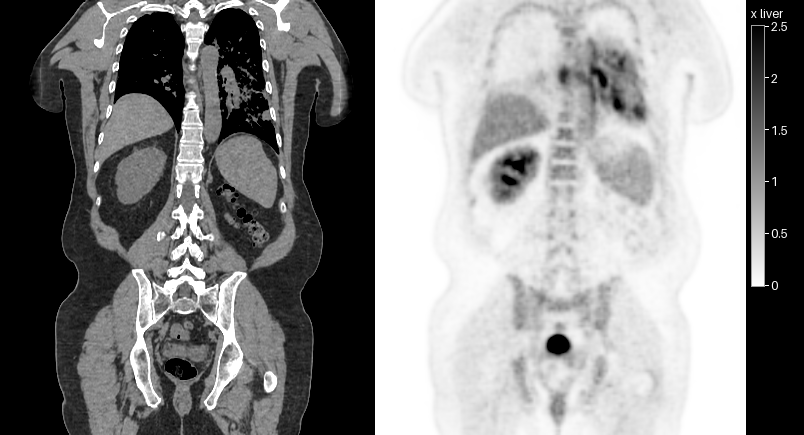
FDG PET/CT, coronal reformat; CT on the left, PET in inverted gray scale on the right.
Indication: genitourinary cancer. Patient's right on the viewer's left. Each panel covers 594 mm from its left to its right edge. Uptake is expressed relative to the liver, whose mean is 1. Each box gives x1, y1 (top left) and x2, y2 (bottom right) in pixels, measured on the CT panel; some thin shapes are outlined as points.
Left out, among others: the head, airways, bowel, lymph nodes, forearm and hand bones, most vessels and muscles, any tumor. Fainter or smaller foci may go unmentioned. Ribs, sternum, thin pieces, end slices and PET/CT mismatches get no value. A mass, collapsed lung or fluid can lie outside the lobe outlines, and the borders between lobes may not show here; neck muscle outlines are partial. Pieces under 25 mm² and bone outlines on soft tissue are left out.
The plane lies in the back part of the trunk.
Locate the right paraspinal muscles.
At x1=156 y1=256 x2=174 y2=271 and x1=174 y1=0 x2=185 y2=3.
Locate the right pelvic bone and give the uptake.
At x1=130 y1=269 x2=160 y2=408; about 0.8 x liver.
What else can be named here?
Left gluteus medius: x1=236 y1=281 x2=278 y2=368; about 0.3 x liver
Liver: x1=98 y1=94 x2=173 y2=162; mean uptake on this slice 1.1 times the whole liver's mean
Left ribs: x1=214 y1=0 x2=242 y2=12 and x1=250 y1=7 x2=256 y2=14 and x1=256 y1=21 x2=262 y2=30 and x1=205 y1=25 x2=207 y2=30 and x1=260 y1=40 x2=264 y2=49 and x1=262 y1=60 x2=268 y2=71 and x1=266 y1=82 x2=271 y2=93 and x1=270 y1=107 x2=274 y2=119 and x1=276 y1=133 x2=280 y2=145 and x1=280 y1=166 x2=284 y2=178 and x1=281 y1=202 x2=285 y2=211
Right psoas muscle: x1=167 y1=187 x2=173 y2=208
Left femur: x1=264 y1=371 x2=276 y2=392; about 0.2 x liver
Right gluteus medius: x1=114 y1=274 x2=137 y2=331; about 0.3 x liver
Left scapula: outline 249,0 261,0 270,4 279,0 288,0 279,13 281,20 289,23 288,30 279,30 276,13 270,6 259,0; about 0.5 x liver
Aorta: x1=200 y1=47 x2=220 y2=144; about 1.0 x liver
Sacrum: x1=151 y1=283 x2=217 y2=323; about 0.9 x liver
Lower lobe of the right lung: x1=115 y1=60 x2=184 y2=131; about 0.5 x liver
Right scapula: outline 141,1 147,3 117,12 108,19 104,26 102,46 98,47 94,41 99,40 103,36 103,25 106,21 98,3 102,3 103,8 107,12 114,13
Left gluteus minimus: outline 240,337 242,338 243,342 249,347 250,352 253,356 252,359 249,356 247,356 244,352 240,343
Right gluteus maximus: x1=81 y1=306 x2=118 y2=434; about 0.3 x liver
Lower lobe of the left lung: outline 226,111 227,117 231,113 242,111 243,121 250,126 252,123 256,126 259,125 258,123 263,126 271,126 274,144 277,146 278,153 270,145 249,132 233,132 218,143 223,125 222,114 and x1=243 y1=79 x2=267 y2=109 and x1=218 y1=64 x2=221 y2=68; about 0.4 x liver away from the focus
Left iliac bone, acetabulum and ischium: outline 237,271 245,274 243,279 237,283 234,291 232,309 234,339 241,350 242,362 236,375 220,391 214,408 207,409 204,401 214,389 218,357 221,355 224,342 224,334 215,324 219,305 219,291 221,290 221,284 233,272; about 0.6 x liver
Left paraspinal muscles: x1=201 y1=258 x2=214 y2=270
Spleen: x1=215 y1=136 x2=277 y2=208; about 0.8 x liver
Left psoas muscle: x1=203 y1=193 x2=212 y2=211
Upper lobe of the left lung: x1=204 y1=10 x2=263 y2=84; about 0.4 x liver away from the focus
Right ribs: x1=141 y1=4 x2=173 y2=12 and x1=127 y1=16 x2=136 y2=21 and x1=181 y1=25 x2=184 y2=30 and x1=121 y1=28 x2=126 y2=37 and x1=116 y1=44 x2=121 y2=53 and x1=112 y1=62 x2=118 y2=71 and x1=109 y1=81 x2=114 y2=91 and x1=107 y1=105 x2=111 y2=118 and x1=98 y1=132 x2=103 y2=144 and x1=95 y1=161 x2=98 y2=170 and x1=97 y1=196 x2=99 y2=204
Right kidney: x1=115 y1=148 x2=166 y2=204; about 1.8 x liver
Upper lobe of the right lung: x1=119 y1=13 x2=184 y2=75; about 0.2 x liver
Left gluteus maximus: x1=252 y1=391 x2=280 y2=434 and x1=274 y1=337 x2=283 y2=372; about 0.3 x liver
Vertebrae (parts of 15 levels): x1=185 y1=0 x2=202 y2=9 and x1=174 y1=4 x2=189 y2=17 and x1=199 y1=4 x2=214 y2=17 and x1=198 y1=22 x2=202 y2=24 and x1=185 y1=25 x2=203 y2=40 and x1=187 y1=41 x2=201 y2=53 and x1=187 y1=54 x2=196 y2=61 and x1=185 y1=95 x2=197 y2=109 and x1=182 y1=110 x2=202 y2=125 and x1=180 y1=126 x2=202 y2=143 and x1=177 y1=145 x2=203 y2=162 and x1=175 y1=164 x2=202 y2=182 and x1=177 y1=185 x2=181 y2=197 and x1=195 y1=186 x2=198 y2=197 and x1=172 y1=204 x2=203 y2=235 and x1=172 y1=227 x2=179 y2=238 and x1=196 y1=227 x2=214 y2=239 and x1=157 y1=233 x2=164 y2=239 and x1=175 y1=236 x2=200 y2=258 and x1=170 y1=252 x2=174 y2=260 and x1=198 y1=252 x2=202 y2=261 and outline 186,258 192,267 202,269 200,277 192,273 189,268 184,268 176,276 173,276 172,268 181,267 and x1=167 y1=269 x2=171 y2=276 and x1=202 y1=272 x2=204 y2=277 and x1=168 y1=275 x2=202 y2=288; about 1.0 x liver
On PET there is increased uptake at x1=127 y1=174 x2=142 y2=185 and x1=128 y1=155 x2=156 y2=173, in or next to the right kidney (highest among them: peak above the display maximum of 2.5 x liver).
An area of increased uptake lies in the chest, left of the midline, next to the aorta and the upper lobe of the left lung, covering x1=216 y1=47 x2=233 y2=87; peak above the display maximum of 2.5 x liver. Focal uptake in the chest, left of the midline, next to the lower lobe of the left lung, at x1=238 y1=95 x2=251 y2=113: peak above the display maximum of 2.5 x liver. Increased uptake at the edge of the upper lobe of the left lung covers x1=229 y1=51 x2=251 y2=91 (up to 2.2 x liver). Focal uptake at the edge of the lower lobe of the left lung, at x1=255 y1=104 x2=268 y2=115: up to 2.1 x liver. A focus of increased uptake lies in the chest, near the midline, next to the lower lobe of the right lung, at x1=184 y1=66 x2=195 y2=74; up to 2.0 x liver.
There is also increased uptake at x1=172 y1=334 x2=194 y2=353 (peak above the display maximum of 2.5 x liver).